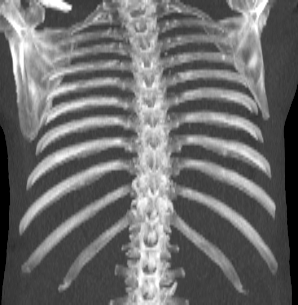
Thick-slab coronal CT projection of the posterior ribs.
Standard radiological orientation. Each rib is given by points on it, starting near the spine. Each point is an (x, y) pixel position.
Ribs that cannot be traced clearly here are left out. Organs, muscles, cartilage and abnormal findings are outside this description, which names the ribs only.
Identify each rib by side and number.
Right rib 1: (106, 9) (88, 18)
Right rib 2: (109, 20) (70, 28)
Right rib 3: (112, 34) (92, 35)
Right rib 4: (115, 47) (94, 49) (75, 55)
Right rib 5: (117, 64) (96, 65) (76, 69)
Right rib 6: (119, 82) (98, 81) (77, 85)
Right rib 7: (120, 101) (99, 100) (79, 105)
Right rib 8: (121, 120) (101, 120) (80, 125)
Right rib 9: (123, 141) (102, 143) (82, 149)
Right rib 10: (123, 163) (103, 168) (82, 179)
Right rib 11: (123, 190) (102, 202) (80, 216)
Right rib 12: (121, 223) (99, 242) (77, 264)
Left rib 1: (185, 12)
Left rib 2: (208, 17)
Left rib 3: (169, 25) (188, 21)
Left rib 4: (172, 41) (193, 39)
Left rib 5: (175, 59) (196, 56) (216, 56)
Left rib 6: (176, 77) (197, 74) (218, 74)
Left rib 7: (178, 97) (199, 94) (219, 94)
Left rib 8: (179, 118) (200, 116) (221, 119)
Left rib 9: (181, 140) (202, 140) (223, 147)
Left rib 10: (182, 163) (203, 166) (223, 175)
Left rib 11: (181, 190) (202, 198) (222, 208)
Left rib 12: (179, 223) (199, 241) (219, 257)